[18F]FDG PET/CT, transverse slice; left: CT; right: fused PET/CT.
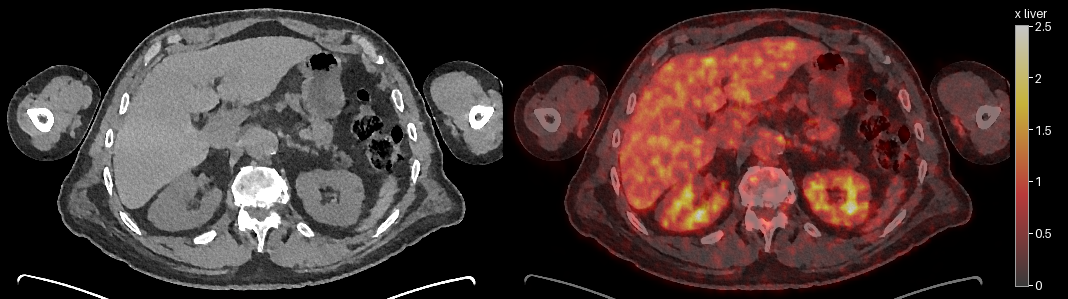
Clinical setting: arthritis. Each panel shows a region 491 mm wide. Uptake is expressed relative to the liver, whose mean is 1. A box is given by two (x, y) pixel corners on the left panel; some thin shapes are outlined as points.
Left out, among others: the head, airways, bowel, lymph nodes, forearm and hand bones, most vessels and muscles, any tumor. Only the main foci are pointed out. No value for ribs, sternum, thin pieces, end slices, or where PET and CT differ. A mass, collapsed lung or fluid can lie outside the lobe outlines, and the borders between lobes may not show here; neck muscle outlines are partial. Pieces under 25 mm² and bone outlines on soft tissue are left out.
The slice passes through the abdomen.
The left adrenal gland is at (287, 137)-(308, 149). Left kidney, (296, 168)-(365, 225), mean uptake 1.3 times the liver's. Right kidney (147, 173)-(219, 230): mean uptake 1.2 times the liver's. Liver (114, 36)-(318, 207) and (217, 122)-(232, 124): here 1.0 times the whole liver's mean. The pancreas is at outline (286, 91) (300, 94) (303, 106) (310, 113) (331, 120) (329, 144) (318, 146) (313, 141) (309, 120) (284, 103) and (339, 153)-(349, 162), mean uptake 0.7 times the liver's. The spleen is at (373, 183)-(392, 219) and (364, 222)-(371, 227). Stomach (292, 50)-(343, 115): mean uptake 0.5 times the liver's. Aorta, (246, 127)-(278, 158), mean uptake 0.8 times the liver's. Inferior vena cava, (209, 123)-(239, 149), mean uptake 0.8 times the liver's. The portal and splenic vein is at (213, 108)-(249, 121) and (299, 128)-(311, 138), mean uptake 0.8 times the liver's. Left deep back muscles, (268, 229)-(341, 267), mean uptake 0.2 times the liver's. Right deep back muscles, (183, 234)-(253, 267), mean uptake 0.2 times the liver's. Left humerus (468, 105)-(494, 129): mean uptake 0.2 times the liver's. The right humerus is at (28, 107)-(53, 132), mean uptake 0.2 times the liver's. Vertebrae (parts of two levels) (231, 166)-(288, 207) and (239, 209)-(248, 230) and (272, 214)-(279, 220) and outline (268, 217) (276, 220) (276, 227) (269, 227) (265, 231) (262, 250) (259, 251) (259, 237) (253, 228) (245, 227) (243, 223) (246, 218) (264, 221): mean uptake 0.7 times the liver's. Right ribs at (120, 94)-(128, 113) and (106, 129)-(113, 147) and (103, 168)-(111, 194) and (120, 212)-(141, 234) and (194, 231)-(216, 244). Left ribs at (392, 89)-(402, 111) and (408, 123)-(416, 140) and (412, 160)-(419, 182) and (374, 211)-(398, 236) and (297, 223)-(313, 236).
On PET there is increased uptake at (338, 202)-(348, 213), in or next to the left kidney (peak above 2.5 times the liver's mean, the top of the scale). On PET there is increased uptake at (188, 210)-(196, 220), in or next to the right kidney (peak above 2.5 times the liver's mean, the top of the scale).